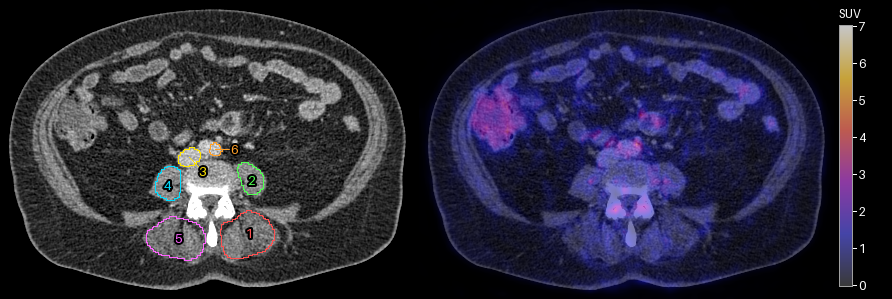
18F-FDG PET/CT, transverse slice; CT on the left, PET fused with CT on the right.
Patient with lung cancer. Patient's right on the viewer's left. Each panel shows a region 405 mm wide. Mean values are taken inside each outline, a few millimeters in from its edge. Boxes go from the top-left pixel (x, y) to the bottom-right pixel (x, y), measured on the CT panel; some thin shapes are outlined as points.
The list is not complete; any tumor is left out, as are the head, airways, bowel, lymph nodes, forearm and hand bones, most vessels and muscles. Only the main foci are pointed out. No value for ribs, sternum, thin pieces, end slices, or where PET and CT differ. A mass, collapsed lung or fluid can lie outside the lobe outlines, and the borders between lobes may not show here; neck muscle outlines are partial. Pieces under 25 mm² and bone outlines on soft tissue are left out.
Abdominal level.
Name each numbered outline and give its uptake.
1: left paraspinal muscles, mean SUV 0.9
2: left psoas muscle, mean SUV 1.3
3: IVC, mean SUV 1.3
4: right psoas muscle, mean SUV 1.2
5: right paraspinal muscles, mean SUV 0.9
6: left common iliac artery
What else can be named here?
Right common iliac artery: (200, 141) to (209, 152)
Vertebrae (parts of two levels): (187, 184) to (233, 216) and (218, 206) to (229, 217) and (193, 208) to (204, 217) and (207, 224) to (217, 245)